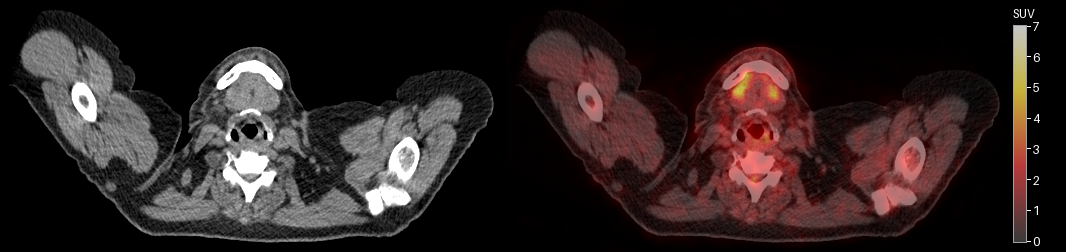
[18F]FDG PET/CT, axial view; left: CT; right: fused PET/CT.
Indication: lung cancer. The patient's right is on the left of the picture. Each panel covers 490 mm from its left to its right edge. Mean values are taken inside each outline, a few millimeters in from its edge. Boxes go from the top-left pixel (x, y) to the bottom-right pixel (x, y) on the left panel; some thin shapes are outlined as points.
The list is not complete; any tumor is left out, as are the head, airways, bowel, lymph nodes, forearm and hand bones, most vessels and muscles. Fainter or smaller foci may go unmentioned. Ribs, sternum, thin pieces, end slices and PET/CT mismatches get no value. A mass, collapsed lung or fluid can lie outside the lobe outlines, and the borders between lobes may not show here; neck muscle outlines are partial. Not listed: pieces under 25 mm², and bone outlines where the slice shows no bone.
Level of the middle cervical spine.
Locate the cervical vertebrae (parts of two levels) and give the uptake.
At (226, 151) to (267, 170) and (252, 160) to (268, 172) and (235, 163) to (245, 172) and outline (228, 167) (246, 183) (256, 182) (263, 173) (276, 173) (268, 184) (260, 184) (250, 201) (246, 201) (245, 191) (240, 183) (223, 175) (223, 171); SUVmean 1.9.
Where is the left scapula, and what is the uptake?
At (379, 179) to (409, 205); SUVmean 1.4.
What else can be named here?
Left clavicle: (363, 189) to (383, 213); SUVmean 1.4
Right deep back muscles (part): (212, 183) to (239, 210); SUVmean 1.1
Left humerus: (382, 137) to (418, 184); SUVmean 1.8
Right humerus: (72, 82) to (96, 121); SUVmean 1.2
Left deep back muscles (part): (254, 187) to (280, 216); SUVmean 1.2
A focus of increased uptake lies at the level of the middle of the neck, over 4 cm in front of the spine, at (229, 82) to (239, 94); peak SUV 5.7 in this picture.